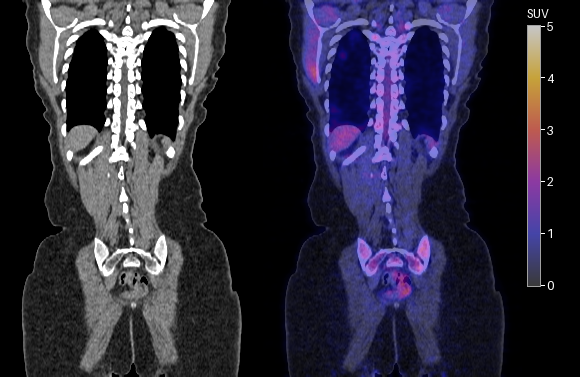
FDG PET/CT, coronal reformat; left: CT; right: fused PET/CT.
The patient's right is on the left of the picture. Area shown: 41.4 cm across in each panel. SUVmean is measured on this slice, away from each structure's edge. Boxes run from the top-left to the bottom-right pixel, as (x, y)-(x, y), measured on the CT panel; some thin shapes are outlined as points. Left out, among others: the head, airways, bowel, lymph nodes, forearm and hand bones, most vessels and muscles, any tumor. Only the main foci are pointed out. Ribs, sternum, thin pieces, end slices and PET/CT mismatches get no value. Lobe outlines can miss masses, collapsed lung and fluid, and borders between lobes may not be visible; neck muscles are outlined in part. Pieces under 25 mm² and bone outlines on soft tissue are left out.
The plane lies in the back part of the trunk.
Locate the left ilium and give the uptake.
At (154, 234)-(165, 267); SUVmean about 2.0.
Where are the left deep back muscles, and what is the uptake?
At (126, 133)-(159, 248) and (130, 2)-(148, 33); SUVmean about 0.6.
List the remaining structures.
Sacrum: outline (130, 248) (141, 249) (144, 253) (150, 253) (150, 256) (155, 259) (159, 266) (158, 273) (155, 275) (147, 271) (144, 257) (136, 250) (124, 252) (114, 264) (111, 273) (108, 275) (102, 273) (102, 266) (106, 259) (116, 249) and (123, 257)-(139, 265) and (130, 238)-(132, 245); SUVmean about 1.7
Right gluteus maximus: (79, 246)-(119, 367); SUVmean about 0.5
Right ilium: (94, 238)-(107, 267); SUVmean about 1.7
Left lower lobe: (141, 30)-(181, 136); SUVmean about 0.5
Right upper lobe: (82, 30)-(96, 37)
Right scapula: outline (42, 0) (47, 0) (51, 22) (55, 26) (72, 24) (75, 21) (65, 31) (62, 29) (57, 39) (58, 48) (54, 62) (56, 82) (54, 82) (53, 58) (57, 32) (44, 12)
Left scapula: outline (205, 0) (212, 0) (212, 3) (202, 17) (201, 22) (195, 26) (197, 50) (193, 78) (190, 83) (196, 39) (192, 30) (176, 22) (172, 15) (176, 13) (186, 24) (194, 24) (202, 16)
Vertebrae (parts of 14 levels): (127, 6)-(129, 10) and (126, 17)-(129, 23) and (109, 21)-(112, 27) and (142, 23)-(146, 29) and (122, 26)-(131, 35) and (107, 34)-(143, 48) and (110, 47)-(138, 61) and (112, 60)-(122, 72) and (126, 60)-(136, 68) and (113, 71)-(120, 82) and (128, 71)-(134, 82) and (113, 84)-(119, 102) and (128, 84)-(134, 98) and (114, 99)-(119, 113) and (127, 99)-(134, 117) and (111, 114)-(119, 132) and (125, 116)-(137, 140) and (111, 135)-(117, 147) and (132, 143)-(134, 147) and (113, 146)-(127, 160) and (109, 152)-(113, 162) and (118, 167)-(123, 179) and (119, 188)-(126, 200) and (123, 203)-(126, 211); SUVmean about 1.5
Right lower lobe: (66, 34)-(106, 130); SUVmean about 0.6
Spleen: (163, 137)-(169, 145)
Left gluteus maximus: (143, 242)-(181, 361); SUVmean about 0.5
Left ribs: (147, 19)-(176, 27) and (143, 32)-(149, 38) and (176, 34)-(183, 42) and (138, 45)-(143, 53) and (179, 47)-(185, 57) and (135, 58)-(140, 67) and (180, 60)-(185, 70) and (135, 71)-(139, 80) and (182, 75)-(185, 85) and (135, 84)-(140, 93) and (180, 92)-(184, 104) and (135, 101)-(140, 108) and (179, 114)-(182, 128) and (138, 120)-(145, 128) and (166, 146)-(173, 157)
Liver: (69, 126)-(96, 149); SUVmean about 1.9
Right ribs: outline (94, 19) (101, 19) (104, 23) (102, 23) (101, 25) (98, 25) (97, 23) (90, 23) (89, 25) (83, 25) (79, 29) (73, 31) (78, 24) (87, 23) (88, 21) (93, 21) and (100, 30)-(109, 40) and (67, 36)-(77, 44) and (107, 41)-(112, 50) and (65, 49)-(72, 59) and (108, 58)-(112, 65) and (62, 64)-(68, 72) and (107, 69)-(112, 80) and (61, 81)-(65, 91) and (107, 84)-(112, 93) and (61, 99)-(64, 112) and (107, 99)-(112, 108) and (105, 118)-(109, 125) and (62, 124)-(65, 134) and outline (97, 146) (101, 146) (101, 149) (98, 153) (96, 153) (87, 162) (80, 162) (81, 159) (85, 158) and (67, 150)-(72, 158)
Right deep back muscles: (80, 150)-(127, 248) and (106, 4)-(125, 33); SUVmean about 0.6